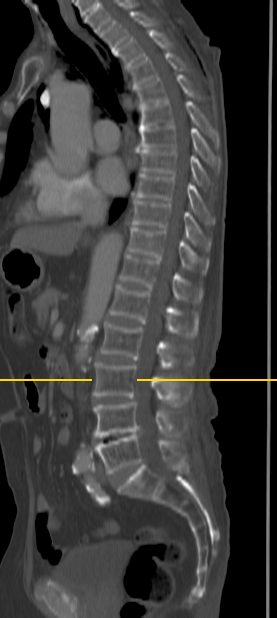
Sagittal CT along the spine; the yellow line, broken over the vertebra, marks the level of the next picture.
Level: L3.
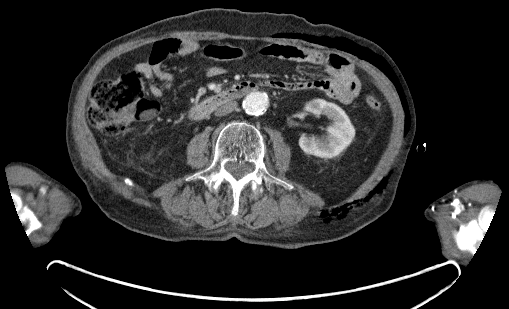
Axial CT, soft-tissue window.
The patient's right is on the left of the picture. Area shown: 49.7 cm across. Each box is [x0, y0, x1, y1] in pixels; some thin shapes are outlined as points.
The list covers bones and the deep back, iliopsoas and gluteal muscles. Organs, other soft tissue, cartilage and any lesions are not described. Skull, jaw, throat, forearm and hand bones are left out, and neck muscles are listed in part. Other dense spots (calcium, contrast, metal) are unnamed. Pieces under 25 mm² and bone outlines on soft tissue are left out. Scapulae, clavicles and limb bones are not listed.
Part of L2 at [215, 180, 220, 186]. L3 vertebra at outline 231,123 251,124 259,130 263,166 272,177 291,186 268,182 263,177 259,183 248,180 240,189 236,214 232,214 234,190 225,177 217,177 210,183 200,177 186,180 212,165 218,135. The left deep back muscles are at [244, 187, 305, 228]. The right deep back muscles are at [164, 184, 230, 226]. Left psoas: [269, 130, 288, 173]. The right psoas is at [189, 130, 208, 165].